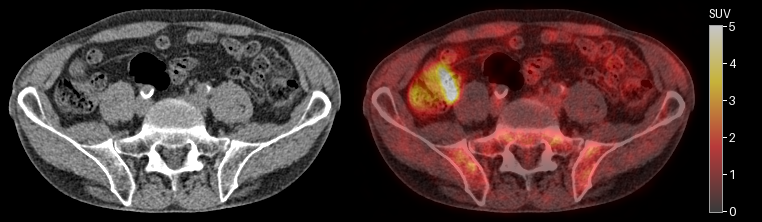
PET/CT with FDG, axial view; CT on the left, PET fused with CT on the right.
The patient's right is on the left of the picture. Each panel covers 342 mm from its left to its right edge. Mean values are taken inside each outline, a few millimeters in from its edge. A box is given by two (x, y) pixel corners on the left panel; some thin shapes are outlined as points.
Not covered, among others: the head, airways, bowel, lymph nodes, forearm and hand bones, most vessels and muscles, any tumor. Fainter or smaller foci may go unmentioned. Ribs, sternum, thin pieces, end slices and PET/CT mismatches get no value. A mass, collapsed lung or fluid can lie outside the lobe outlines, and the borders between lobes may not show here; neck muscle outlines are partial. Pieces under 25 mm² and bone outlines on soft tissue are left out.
The slice passes through the pelvis.
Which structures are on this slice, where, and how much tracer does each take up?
Left iliac artery: (197, 83)-(211, 94). The right iliac artery is at (140, 84)-(153, 97). The left iliac vein is at (186, 92)-(208, 111), SUVmean about 1.4. The right iliac vein is at (135, 98)-(150, 116). Left deep back muscles, (181, 174)-(214, 206), SUVmean about 0.7. Right deep back muscles, (137, 175)-(168, 206), SUVmean about 0.6. Right gluteus maximus: (83, 184)-(110, 200). Left gluteus medius outline (318, 121) (322, 121) (321, 133) (304, 154) (267, 176) (254, 180) (243, 177) (246, 166) (257, 155): SUVmean about 0.8. Right gluteus medius, outline (21, 118) (27, 118) (54, 140) (99, 167) (105, 175) (104, 182) (95, 182) (44, 159) (24, 133), SUVmean about 0.9. Left psoas, (209, 83)-(251, 122), SUVmean about 0.7. Left iliacus outline (303, 100) (307, 103) (301, 119) (290, 128) (253, 139) (240, 139) (235, 134) (249, 124) (281, 123): SUVmean about 0.7. The right psoas is at (100, 83)-(134, 120), SUVmean about 0.7. The right iliacus is at (64, 123)-(110, 140) and (46, 104)-(60, 126), SUVmean about 0.7. Left ilium outline (314, 90) (327, 95) (330, 101) (327, 114) (252, 153) (240, 167) (236, 188) (221, 202) (218, 166) (232, 140) (261, 143) (284, 134) (302, 119): SUVmean about 1.4. Right ilium outline (28, 86) (36, 90) (43, 114) (55, 129) (89, 146) (110, 138) (111, 145) (133, 178) (130, 205) (118, 199) (111, 189) (108, 175) (90, 156) (24, 112) (18, 103) (18, 93): SUVmean about 1.4. Sacrum (114, 120)-(228, 176): SUVmean about 1.7.
Further areas of uptake in the abdomen or pelvis: (84, 68)-(102, 100); peak over SUV 5, where the scale ends.